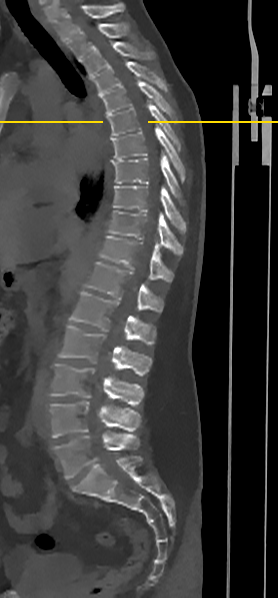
The yellow line on this side view shows where the following axial slice lies.
The line crosses the T6 vertebral body.
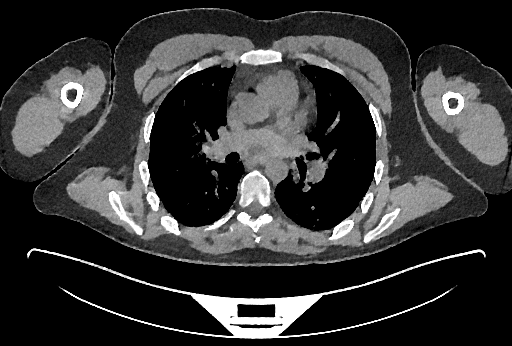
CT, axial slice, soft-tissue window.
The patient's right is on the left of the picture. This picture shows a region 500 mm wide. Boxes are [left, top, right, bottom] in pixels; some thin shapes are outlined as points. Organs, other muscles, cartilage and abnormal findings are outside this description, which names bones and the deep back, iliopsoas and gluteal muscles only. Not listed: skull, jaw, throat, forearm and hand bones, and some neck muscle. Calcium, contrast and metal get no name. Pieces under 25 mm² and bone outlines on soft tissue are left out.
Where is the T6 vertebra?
At [239, 172, 269, 207] and [238, 217, 272, 231].
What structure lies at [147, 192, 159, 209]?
Right 5th rib.
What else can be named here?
Left 2nd rib: [324, 61, 342, 72]
Left 4th rib: [375, 161, 382, 183]
Right humerus: [60, 82, 83, 107]
Left scapula: outline 398,209 395,219 381,233 370,240 365,240 365,237 381,223 385,215
Right 3rd rib: [144, 112, 154, 142]
Right 6th rib: [161, 216, 179, 234]
Right 7th rib: [203, 211, 233, 232]
Left 3rd rib: [369, 104, 380, 135]
Right scapula: outline 110,192 114,192 119,197 123,211 136,226 140,227 142,231 140,233 136,233 129,223 118,216 110,203
Left humerus: [442, 91, 464, 114]
Left 6th rib: [329, 220, 353, 239]
Sternum: [241, 49, 281, 64]
Part of T7: [239, 212, 248, 217]
Left 5th rib: [361, 193, 373, 212]
Right 4th rib: [140, 161, 148, 185]
Right deep back muscles: [217, 224, 251, 245]
Left deep back muscles: [261, 223, 293, 245]
Right 2nd rib: [178, 64, 202, 80]